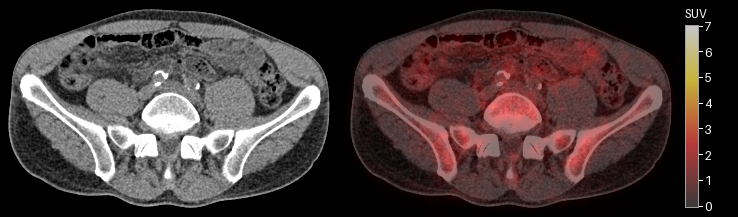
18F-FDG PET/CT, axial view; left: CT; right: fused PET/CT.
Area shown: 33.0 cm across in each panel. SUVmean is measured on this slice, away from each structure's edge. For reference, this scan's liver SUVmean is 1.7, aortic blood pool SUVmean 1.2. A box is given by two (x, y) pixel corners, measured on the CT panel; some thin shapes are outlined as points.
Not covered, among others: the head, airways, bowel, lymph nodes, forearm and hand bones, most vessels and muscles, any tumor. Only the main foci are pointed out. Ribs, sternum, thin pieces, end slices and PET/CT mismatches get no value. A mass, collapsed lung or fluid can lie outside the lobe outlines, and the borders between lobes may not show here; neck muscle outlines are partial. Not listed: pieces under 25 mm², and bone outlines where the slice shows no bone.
Pelvis.
Left common iliac artery at (184, 78)-(200, 89). Right common iliac artery at (152, 70)-(166, 86). The left iliac vein is at (162, 81)-(200, 103), mean SUV 1.3, below the liver. The right iliac vein is at (138, 85)-(154, 100). Left paraspinal muscles (176, 162)-(221, 198): mean SUV 0.5. Right paraspinal muscles (118, 158)-(163, 195): mean SUV 0.6. Left gluteus medius (247, 114)-(311, 170): mean SUV 0.5. Right gluteus medius, outline (28, 104) (37, 105) (77, 134) (89, 150) (92, 158) (89, 166) (79, 166) (51, 143) (30, 117), mean SUV 0.5. Left iliopsoas muscle, (204, 79)-(289, 126), mean SUV 0.7. The right iliopsoas muscle is at (53, 79)-(137, 121), mean SUV 0.7. Left iliac bone, outline (310, 84) (314, 84) (320, 93) (317, 106) (259, 140) (244, 159) (240, 178) (234, 183) (228, 181) (222, 174) (222, 167) (233, 149) (236, 133) (274, 121), mean SUV 1.5. The right iliac bone is at outline (27, 73) (34, 73) (50, 95) (73, 116) (100, 125) (114, 161) (114, 174) (109, 180) (105, 181) (96, 174) (95, 156) (72, 127) (24, 97) (21, 79), mean SUV 1.3. Sacrum (107, 125)-(154, 149) and (182, 128)-(234, 154): mean SUV 1.7. Vertebra, (142, 93)-(198, 130) and (141, 145)-(157, 155) and (182, 147)-(194, 158) and (165, 170)-(169, 177), mean SUV 2.2.